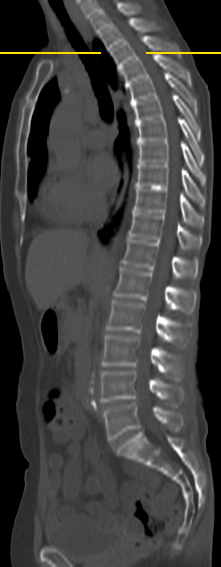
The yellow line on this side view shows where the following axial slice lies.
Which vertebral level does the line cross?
The line crosses the T3 vertebral body.
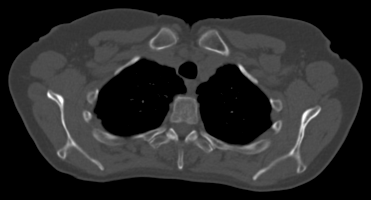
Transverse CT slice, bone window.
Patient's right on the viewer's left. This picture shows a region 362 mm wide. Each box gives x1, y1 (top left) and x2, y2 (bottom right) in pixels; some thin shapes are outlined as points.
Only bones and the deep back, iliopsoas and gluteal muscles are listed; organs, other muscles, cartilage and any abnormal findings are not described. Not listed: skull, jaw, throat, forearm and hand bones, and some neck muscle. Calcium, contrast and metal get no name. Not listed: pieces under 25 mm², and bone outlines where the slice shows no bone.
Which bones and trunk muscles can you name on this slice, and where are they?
Anatomy:
- T3 vertebra: x1=171 y1=96 x2=197 y2=123 and x1=178 y1=150 x2=182 y2=168
- Part of T4: x1=186 y1=130 x2=211 y2=152 and x1=151 y1=129 x2=177 y2=146
- Left 1st rib: x1=238 y1=64 x2=257 y2=83
- Left 2nd rib: x1=269 y1=99 x2=280 y2=111
- Left 3rd rib: x1=272 y1=121 x2=280 y2=132
- Left 4th rib: outline 200,130 229,146 248,146 261,139 268,141 268,145 253,154 237,149 213,147 199,133
- Right 1st rib: x1=114 y1=56 x2=139 y2=74
- Right 2nd rib: x1=87 y1=89 x2=97 y2=103
- Right 3rd rib: x1=83 y1=110 x2=91 y2=121
- Right 4th rib: x1=94 y1=130 x2=120 y2=145 and x1=132 y1=126 x2=167 y2=141
- Left clavicle: x1=199 y1=30 x2=229 y2=54
- Right clavicle: x1=149 y1=28 x2=176 y2=49
- Left scapula: outline 315,106 319,106 320,111 307,124 299,148 304,169 297,172 296,163 288,158 254,179 258,171 290,151 303,112
- Right scapula: outline 48,91 62,96 64,122 71,137 89,157 102,166 101,169 75,149 64,158 58,155 67,137 59,107 48,98
- Left deep back muscles: x1=184 y1=147 x2=213 y2=165
- Right deep back muscles: x1=144 y1=144 x2=176 y2=163